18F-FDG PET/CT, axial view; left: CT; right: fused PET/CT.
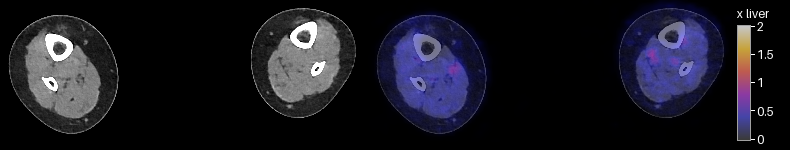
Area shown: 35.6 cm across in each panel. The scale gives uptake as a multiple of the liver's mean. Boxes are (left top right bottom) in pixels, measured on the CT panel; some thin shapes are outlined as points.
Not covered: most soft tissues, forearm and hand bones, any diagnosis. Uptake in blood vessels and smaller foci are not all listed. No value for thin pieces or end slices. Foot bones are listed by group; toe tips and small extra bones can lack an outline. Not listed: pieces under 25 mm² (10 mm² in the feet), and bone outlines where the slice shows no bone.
Lower legs.
[{"structure": "left fibula", "location": "(312 61 325 75)"}, {"structure": "right fibula", "location": "(42 76 56 91)"}, {"structure": "left tibia", "location": "(291 21 317 48)", "uptake": "about 0.1 x liver"}, {"structure": "right tibia", "location": "(45 33 71 61)", "uptake": "about 0.1 x liver"}]